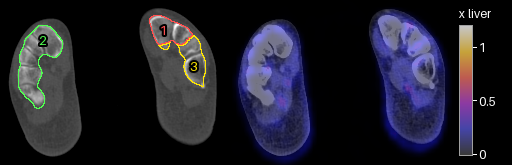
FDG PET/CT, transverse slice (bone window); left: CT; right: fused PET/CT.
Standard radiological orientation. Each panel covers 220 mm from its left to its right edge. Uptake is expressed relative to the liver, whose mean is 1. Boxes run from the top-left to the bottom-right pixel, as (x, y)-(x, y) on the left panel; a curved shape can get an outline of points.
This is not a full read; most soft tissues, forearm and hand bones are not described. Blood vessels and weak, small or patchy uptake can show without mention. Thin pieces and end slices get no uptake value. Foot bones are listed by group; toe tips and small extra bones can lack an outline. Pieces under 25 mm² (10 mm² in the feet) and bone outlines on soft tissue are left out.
The slice passes through the ankles or feet.
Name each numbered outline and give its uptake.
1: left metatarsal bones, mean uptake 0.1 times the liver's
2: right tarsal bones, mean uptake 0.1 times the liver's
3: left tarsal bones, mean uptake 0.1 times the liver's